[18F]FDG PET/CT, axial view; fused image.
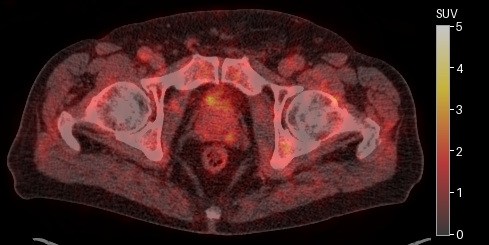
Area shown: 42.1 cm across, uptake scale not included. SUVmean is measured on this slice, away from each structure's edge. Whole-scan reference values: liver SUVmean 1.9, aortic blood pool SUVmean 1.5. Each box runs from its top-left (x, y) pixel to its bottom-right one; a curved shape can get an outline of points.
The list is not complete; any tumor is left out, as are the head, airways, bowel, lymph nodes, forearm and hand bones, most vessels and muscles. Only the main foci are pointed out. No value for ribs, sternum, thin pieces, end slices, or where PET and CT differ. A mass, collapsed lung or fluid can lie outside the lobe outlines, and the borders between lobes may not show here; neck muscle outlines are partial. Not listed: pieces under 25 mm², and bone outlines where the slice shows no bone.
Pelvic level.
Outlined structures:
Urinary bladder: (205, 92) to (219, 105)
Left femoral artery: (294, 56) to (304, 69)
Right femoral artery: (139, 47) to (150, 60)
Left femoral vein: (277, 59) to (295, 75); SUVmean 1.2, below the liver
Right femoral vein: (150, 53) to (164, 67)
Left gluteus maximus: outline (384, 153) (392, 155) (393, 166) (390, 174) (381, 180) (342, 189) (249, 220) (240, 220) (234, 215) (240, 199) (257, 190) (319, 168) (367, 161); SUVmean 0.7
Right gluteus maximus: outline (46, 144) (70, 155) (101, 156) (130, 165) (181, 193) (189, 202) (189, 217) (167, 214) (99, 184) (53, 177) (40, 166) (40, 151); SUVmean 0.6
Right gluteus medius: (43, 96) to (61, 134); SUVmean 1.0
Left iliopsoas: (302, 64) to (346, 100); SUVmean 1.0
Right iliopsoas: (103, 55) to (135, 74); SUVmean 0.8
Left acetabulum, ischium and pubic bone: outline (242, 58) (246, 58) (250, 67) (265, 81) (302, 88) (284, 101) (281, 121) (288, 130) (290, 128) (302, 138) (318, 144) (306, 154) (294, 157) (282, 169) (271, 166) (276, 135) (274, 93) (270, 85) (263, 84) (259, 92) (248, 95) (222, 81) (223, 61); SUVmean 1.4
Right acetabulum, ischium and pubic bone: outline (194, 55) (218, 61) (216, 81) (207, 81) (192, 89) (171, 87) (164, 93) (159, 135) (162, 157) (158, 161) (148, 160) (116, 135) (136, 130) (156, 117) (153, 91) (146, 90) (140, 81) (169, 75) (189, 64); SUVmean 1.3
Coccyx or lowest sacrum: (207, 207) to (219, 218)
Left femur: (286, 89) to (380, 158); SUVmean 0.8
Right femur: (57, 81) to (150, 150); SUVmean 0.8